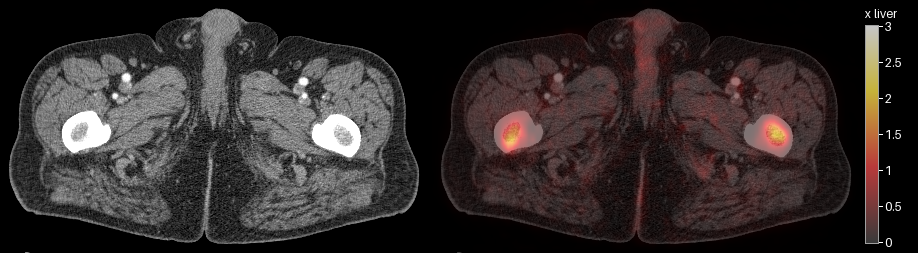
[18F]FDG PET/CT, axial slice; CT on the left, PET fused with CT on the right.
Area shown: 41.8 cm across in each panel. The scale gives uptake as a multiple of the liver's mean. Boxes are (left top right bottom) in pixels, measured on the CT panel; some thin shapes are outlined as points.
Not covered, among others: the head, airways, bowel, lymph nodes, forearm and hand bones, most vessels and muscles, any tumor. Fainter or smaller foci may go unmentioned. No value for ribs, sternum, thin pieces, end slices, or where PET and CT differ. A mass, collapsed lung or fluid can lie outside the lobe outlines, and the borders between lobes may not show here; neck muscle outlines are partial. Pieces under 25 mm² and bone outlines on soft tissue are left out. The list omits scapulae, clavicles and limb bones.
Upper thighs.
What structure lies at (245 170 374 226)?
Left gluteus maximus, mean uptake 0.1 times the liver's.
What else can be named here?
Right gluteus maximus: (48 170 166 221); mean uptake 0.1 times the liver's